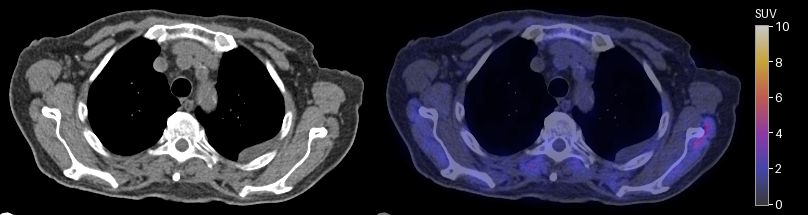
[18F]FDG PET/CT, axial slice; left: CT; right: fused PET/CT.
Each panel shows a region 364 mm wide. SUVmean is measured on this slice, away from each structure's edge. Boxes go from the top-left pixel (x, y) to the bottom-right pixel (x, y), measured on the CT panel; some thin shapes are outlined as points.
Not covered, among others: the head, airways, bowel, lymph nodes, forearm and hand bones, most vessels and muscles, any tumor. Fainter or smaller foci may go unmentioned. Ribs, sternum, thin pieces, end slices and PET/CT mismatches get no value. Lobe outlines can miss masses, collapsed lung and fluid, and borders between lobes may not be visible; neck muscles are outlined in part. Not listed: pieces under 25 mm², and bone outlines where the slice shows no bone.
Chest.
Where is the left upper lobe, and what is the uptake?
At (195, 50) to (283, 159); SUVmean 0.3.
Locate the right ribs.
At (90, 53) to (111, 81) and (80, 103) to (86, 121) and (160, 130) to (166, 142) and (86, 131) to (108, 155).
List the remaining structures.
Right scapula: outline (44, 107) (59, 111) (59, 134) (72, 154) (86, 167) (109, 173) (116, 182) (115, 186) (92, 174) (72, 178) (64, 173) (71, 166) (71, 159) (56, 133) (56, 121) (43, 114); SUVmean 1.1
Left deep back muscles: (184, 159) to (212, 179); SUVmean 1.5
Left ribs: (227, 36) to (236, 49) and (267, 63) to (283, 92) and (280, 113) to (291, 138) and (199, 131) to (213, 151) and (238, 153) to (274, 169)
Vertebrae (parts of two levels): (173, 113) to (197, 125) and (152, 117) to (214, 166) and (173, 173) to (179, 178); SUVmean 1.4
Right deep back muscles: (144, 156) to (174, 176); SUVmean 2.0
Right upper lobe: (89, 40) to (179, 153); SUVmean 0.3
Aorta: (204, 90) to (209, 99)
Left scapula: outline (315, 127) (323, 127) (326, 133) (311, 141) (307, 156) (285, 181) (290, 188) (288, 190) (278, 193) (254, 190) (241, 194) (247, 185) (267, 185) (284, 176) (305, 155) (309, 132)
Sternum: (164, 23) to (216, 46)
A focus of increased uptake lies at the level of the chest, 14 cm left of the midline, next to the left scapula, at (315, 120) to (334, 149); peak SUV 3.5 in this picture.